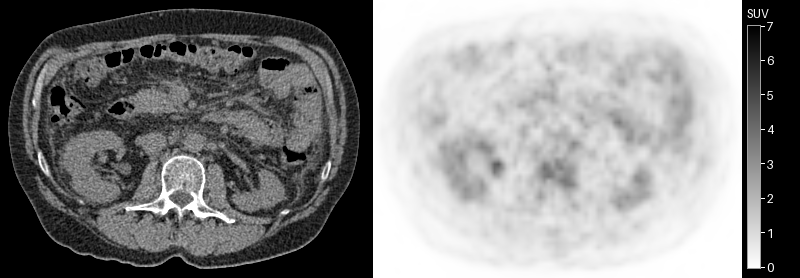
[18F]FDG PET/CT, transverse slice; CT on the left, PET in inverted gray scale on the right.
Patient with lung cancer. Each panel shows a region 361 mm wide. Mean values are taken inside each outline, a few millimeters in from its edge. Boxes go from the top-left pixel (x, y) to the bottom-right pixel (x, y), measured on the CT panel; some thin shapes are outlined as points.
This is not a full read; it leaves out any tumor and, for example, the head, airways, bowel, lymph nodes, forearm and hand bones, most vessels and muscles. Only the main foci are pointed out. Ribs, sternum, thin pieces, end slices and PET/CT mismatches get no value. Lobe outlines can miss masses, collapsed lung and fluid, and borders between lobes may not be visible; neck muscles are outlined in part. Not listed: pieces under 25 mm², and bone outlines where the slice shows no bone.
Abdominal level.
Left kidney, (232, 169) to (284, 212), mean SUV 2.3. Right kidney, (63, 129) to (122, 201), mean SUV 2.4. Pancreas (136, 88) to (176, 113): mean SUV 1.9. Aorta, (183, 132) to (204, 151), mean SUV 2.1. IVC (140, 132) to (165, 153): mean SUV 1.5. Left paraspinal muscles (185, 220) to (258, 253): mean SUV 0.9. Right paraspinal muscles (100, 214) to (175, 248): mean SUV 0.9. The left psoas muscle is at (208, 165) to (227, 205), mean SUV 1.1. Right psoas muscle, (137, 163) to (155, 198), mean SUV 1.2. Vertebra outline (177, 156) (193, 157) (201, 163) (204, 168) (202, 201) (233, 222) (215, 215) (200, 218) (191, 208) (183, 208) (181, 215) (178, 207) (168, 208) (165, 213) (145, 208) (126, 210) (128, 206) (145, 205) (159, 198) (163, 190) (163, 165): mean SUV 2.7. Right rib at (39, 151) to (47, 173). Left ribs at (322, 162) to (330, 178) and (282, 209) to (288, 213).
Increased uptake in or close to the right kidney lies at (121, 163) to (126, 167); SUV up to 4.5 here.